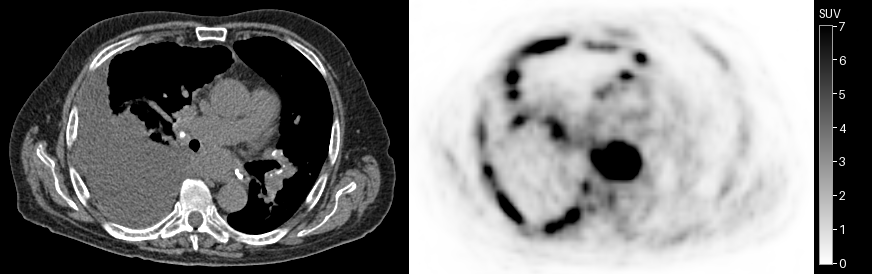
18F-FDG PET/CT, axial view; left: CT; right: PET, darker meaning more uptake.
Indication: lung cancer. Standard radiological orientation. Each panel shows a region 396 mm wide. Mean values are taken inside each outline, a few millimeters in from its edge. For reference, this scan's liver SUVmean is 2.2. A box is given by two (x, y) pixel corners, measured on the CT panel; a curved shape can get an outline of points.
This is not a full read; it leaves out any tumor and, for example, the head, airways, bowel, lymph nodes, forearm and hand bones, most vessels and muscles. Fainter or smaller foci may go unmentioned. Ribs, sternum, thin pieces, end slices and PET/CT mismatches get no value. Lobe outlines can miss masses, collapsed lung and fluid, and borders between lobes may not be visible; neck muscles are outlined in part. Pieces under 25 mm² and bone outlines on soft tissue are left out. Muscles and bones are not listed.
Thoracic level.
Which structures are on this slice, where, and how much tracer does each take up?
[{"structure": "left lower lobe", "location": "(227, 181)-(306, 234)", "uptake": "SUVmean about 1.1, below the liver"}, {"structure": "left upper lobe", "location": "(234, 38)-(331, 190)", "uptake": "SUVmean about 0.6, well below the liver"}, {"structure": "aorta", "location": "(210, 79)-(246, 115) and (217, 181)-(246, 212)", "uptake": "SUVmean about 2.0, similar to the liver"}, {"structure": "pulmonary artery", "location": "(195, 88)-(279, 143) and (269, 175)-(282, 190)", "uptake": "SUVmean about 1.9, similar to the liver"}]
Increased uptake in the chest, right of the midline, next to the spine covers (99, 106)-(239, 235) (peak over SUV 7, where the scale ends). An area of increased uptake lies in the chest, right of the midline, next to a right rib, covering (92, 35)-(161, 105); peak over SUV 7, where the scale ends. An area of increased uptake lies in the chest, right of the midline, next to a right rib, covering (71, 155)-(118, 225); peak over SUV 7, where the scale ends. A focus of increased uptake lies in the left lung field, in or next to the left upper lobe, at (223, 51)-(239, 66); peak over SUV 7, where the scale ends. There is a focus of increased uptake in the chest, left of the midline, next to the aorta (peak over SUV 7, where the scale ends), at (207, 70)-(225, 82). There is a focus of increased uptake at the edge of a right rib (peak SUV 5.6 in this picture), at (69, 123)-(78, 153).